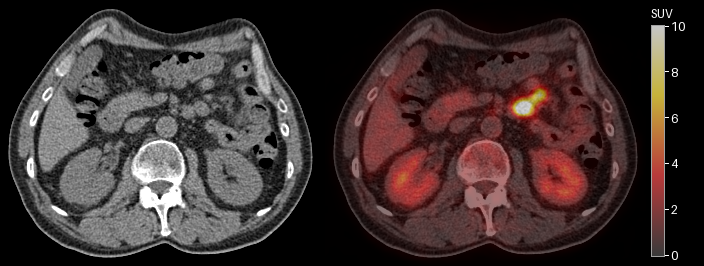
[18F]FDG PET/CT, axial slice; left: CT; right: fused PET/CT.
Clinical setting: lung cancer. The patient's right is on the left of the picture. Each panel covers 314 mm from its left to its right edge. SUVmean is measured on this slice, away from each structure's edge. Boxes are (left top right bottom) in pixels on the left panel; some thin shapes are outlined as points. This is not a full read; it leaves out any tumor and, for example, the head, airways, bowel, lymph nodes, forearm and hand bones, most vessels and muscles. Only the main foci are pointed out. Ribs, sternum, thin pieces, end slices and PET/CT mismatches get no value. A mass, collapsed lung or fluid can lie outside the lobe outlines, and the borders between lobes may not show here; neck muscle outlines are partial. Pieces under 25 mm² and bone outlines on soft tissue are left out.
Abdominal level.
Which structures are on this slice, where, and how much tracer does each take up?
Structures:
- Left kidney: (207 149 262 204); SUVmean 3.1
- Right kidney: (60 148 114 204); SUVmean 3.2
- Liver: (38 86 88 170); SUVmean 1.9
- Pancreas: (117 91 152 113); SUVmean 2.2
- Aorta: (155 115 177 136); SUVmean 1.2
- Inferior vena cava: (126 117 146 131); SUVmean 1.2
- Left deep back muscles: (170 203 234 241); SUVmean 0.8
- Right deep back muscles: (83 209 157 244); SUVmean 0.8
- Left psoas: (186 151 203 193)
- Right psoas: (118 162 131 194)
- Vertebrae (parts of two levels): (132 140 183 207) and (140 186 149 207) and (147 192 174 234); SUVmean 1.9
- Right ribs: (43 88 52 99) and (30 111 37 124) and (27 157 32 176) and (52 206 66 214)
- Left ribs: (278 98 286 111) and (281 123 288 134) and (287 162 293 176) and (258 208 269 214)
On PET there is increased uptake at (234 189 245 195) and (236 166 252 183), in or next to the left kidney (brightest of these: peak SUV 4.6 in this picture). On PET there is increased uptake at (71 172 82 187), in or next to the right kidney (peak SUV 5.3 in this picture).
There is increased uptake outside the named organs at (186 87 221 117) (peak above SUV 10, the top of the scale).